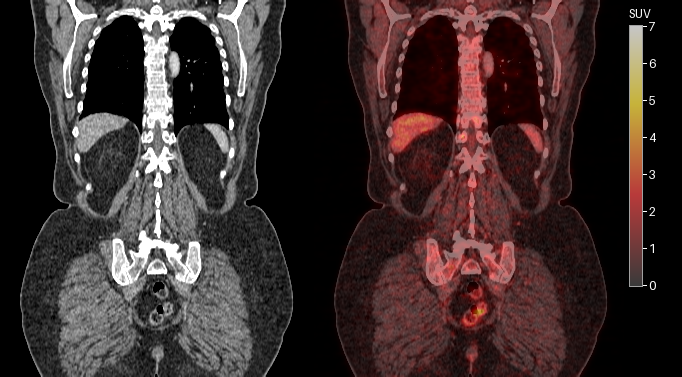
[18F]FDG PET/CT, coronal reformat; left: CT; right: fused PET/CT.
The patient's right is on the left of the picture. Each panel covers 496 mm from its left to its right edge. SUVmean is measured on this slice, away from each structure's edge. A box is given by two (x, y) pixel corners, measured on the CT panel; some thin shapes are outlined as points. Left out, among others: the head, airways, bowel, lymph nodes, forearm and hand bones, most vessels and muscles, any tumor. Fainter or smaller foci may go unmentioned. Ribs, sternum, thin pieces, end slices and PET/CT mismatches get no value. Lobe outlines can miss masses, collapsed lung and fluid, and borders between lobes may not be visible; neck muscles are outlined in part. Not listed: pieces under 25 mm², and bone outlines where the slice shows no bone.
The plane lies in the back part of the trunk.
Outlined structures:
Liver: (76, 113)-(127, 151); SUVmean 2.7
Left lower lobe: (169, 34)-(227, 132); SUVmean 0.6
Right lower lobe: (80, 49)-(143, 128); SUVmean 0.6
Left upper lobe: (173, 17)-(215, 48); SUVmean 0.6
Right upper lobe: (93, 15)-(142, 53); SUVmean 0.6
Spleen: (205, 124)-(228, 151); SUVmean 2.0
Aorta: (168, 51)-(180, 78)
Left deep back muscles: (162, 173)-(195, 243) and (162, 0)-(174, 10); SUVmean 0.9
Right deep back muscles: (118, 178)-(153, 245) and (137, 0)-(150, 10); SUVmean 1.0
Left gluteus maximus: (181, 249)-(248, 376); SUVmean 0.7
Right gluteus maximus: (59, 253)-(131, 376); SUVmean 0.7
Right gluteus medius: (99, 238)-(111, 263); SUVmean 0.9
Left ilium: (186, 240)-(200, 282); SUVmean 1.5
Right ilium: (111, 238)-(128, 284); SUVmean 1.7
Sacrum: (125, 249)-(147, 282) and (166, 251)-(188, 280) and (146, 259)-(166, 273); SUVmean 1.8
Left scapula: outline (237, 0) (247, 0) (243, 4) (236, 19) (236, 27) (238, 30) (238, 40) (246, 64) (246, 74) (244, 79) (244, 89) (242, 95) (238, 95) (237, 93) (239, 87) (239, 79) (240, 78) (240, 51) (237, 40) (236, 28) (234, 24) (232, 22) (230, 22) (229, 20) (226, 20) (225, 18) (222, 18) (221, 16) (217, 16) (218, 13) (222, 13) (223, 15) (229, 15) (236, 8); SUVmean 1.1
Right scapula: outline (67, 0) (73, 0) (75, 7) (79, 9) (81, 13) (84, 13) (85, 15) (91, 15) (92, 13) (94, 13) (95, 15) (92, 18) (87, 18) (86, 20) (82, 20) (81, 22) (79, 22) (75, 30) (75, 37) (69, 64) (71, 92) (70, 97) (67, 97) (65, 93) (63, 80) (63, 64) (65, 56) (70, 50) (71, 43) (73, 42) (76, 21) (73, 16) (70, 4); SUVmean 1.1
Vertebrae (parts of 18 levels): (152, 0)-(158, 3) and (150, 6)-(163, 14) and (136, 9)-(175, 23) and (145, 23)-(150, 31) and (160, 24)-(166, 31) and (145, 38)-(164, 48) and (145, 51)-(163, 61) and (145, 62)-(163, 74) and (146, 73)-(166, 87) and (146, 88)-(168, 100) and (146, 101)-(167, 115) and (146, 116)-(166, 128) and (146, 131)-(152, 142) and (162, 131)-(169, 142) and (142, 148)-(156, 170) and (159, 148)-(174, 172) and (145, 163)-(149, 173) and (166, 163)-(170, 172) and (136, 171)-(138, 175) and (153, 173)-(161, 187) and (155, 193)-(159, 205) and (156, 210)-(159, 222) and (154, 223)-(159, 235) and (142, 231)-(149, 241) and outline (139, 233) (142, 233) (145, 242) (149, 242) (150, 240) (161, 240) (166, 244) (170, 244) (172, 247) (169, 250) (164, 247) (159, 247) (158, 245) (145, 248) (142, 240) (138, 239); SUVmean 2.0
Right ribs: (106, 9)-(135, 20) and (139, 23)-(143, 27) and (93, 28)-(98, 35) and (143, 34)-(146, 40) and (88, 39)-(93, 48) and (85, 54)-(89, 61) and (82, 68)-(86, 78) and (81, 84)-(84, 93) and (77, 101)-(81, 112) and (143, 116)-(145, 125) and (73, 126)-(76, 136) and (141, 133)-(145, 142) and (74, 154)-(78, 162) and (85, 184)-(89, 188)
Left ribs: (176, 11)-(205, 20) and (168, 23)-(173, 29) and (211, 24)-(217, 33) and (165, 36)-(167, 40) and (216, 38)-(222, 44) and (220, 49)-(225, 57) and (222, 62)-(227, 70) and (224, 77)-(227, 85) and (226, 96)-(229, 106) and (168, 99)-(170, 106) and (168, 114)-(171, 121) and (229, 120)-(232, 128) and (170, 133)-(175, 142) and (229, 148)-(233, 157) and (221, 171)-(225, 177)